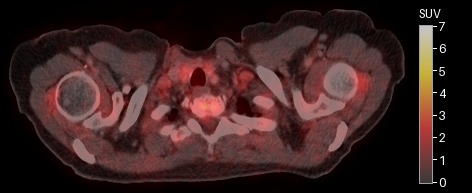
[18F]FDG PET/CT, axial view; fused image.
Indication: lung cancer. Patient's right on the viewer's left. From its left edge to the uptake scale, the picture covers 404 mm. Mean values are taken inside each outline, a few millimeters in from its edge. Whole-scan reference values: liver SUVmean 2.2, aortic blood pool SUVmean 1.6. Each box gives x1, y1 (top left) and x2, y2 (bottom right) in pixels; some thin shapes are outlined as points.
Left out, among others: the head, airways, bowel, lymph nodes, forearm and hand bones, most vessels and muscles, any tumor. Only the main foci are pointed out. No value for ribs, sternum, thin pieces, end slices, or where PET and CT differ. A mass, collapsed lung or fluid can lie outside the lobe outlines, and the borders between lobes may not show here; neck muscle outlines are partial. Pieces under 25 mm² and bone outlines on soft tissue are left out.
Level of the thoracic inlet.
[{"structure": "upper lobe of the left lung", "location": "x1=242 y1=104 x2=247 y2=109"}, {"structure": "left lobe of the thyroid", "location": "x1=201 y1=60 x2=215 y2=76"}, {"structure": "right lobe of the thyroid", "location": "x1=182 y1=60 x2=200 y2=81"}, {"structure": "left paraspinal muscles", "location": "x1=218 y1=135 x2=247 y2=158", "uptake": "mean SUV 0.7"}, {"structure": "right paraspinal muscles", "location": "x1=176 y1=136 x2=204 y2=157", "uptake": "mean SUV 0.7"}, {"structure": "left clavicle", "location": "x1=256 y1=65 x2=284 y2=100", "uptake": "mean SUV 0.7"}, {"structure": "right clavicle", "location": "outline 143,84 146,89 136,118 126,129 118,130 133,95", "uptake": "mean SUV 0.6"}, {"structure": "left humerus", "location": "x1=322 y1=62 x2=357 y2=101", "uptake": "mean SUV 0.6"}, {"structure": "right humerus", "location": "x1=55 y1=71 x2=99 y2=122", "uptake": "mean SUV 0.5"}, {"structure": "left scapula", "location": "x1=293 y1=91 x2=345 y2=119 and x1=329 y1=122 x2=347 y2=150", "uptake": "mean SUV 1.0"}, {"structure": "right scapula", "location": "x1=80 y1=96 x2=122 y2=129 and x1=72 y1=139 x2=93 y2=163", "uptake": "mean SUV 0.7"}, {"structure": "vertebrae (parts of two levels)", "location": "x1=190 y1=95 x2=223 y2=115 and x1=211 y1=118 x2=247 y2=140 and x1=171 y1=119 x2=200 y2=140 and x1=207 y1=136 x2=213 y2=152", "uptake": "mean SUV 2.4"}, {"structure": "right ribs", "location": "x1=151 y1=106 x2=169 y2=118 and x1=162 y1=125 x2=175 y2=134"}, {"structure": "left ribs", "location": "x1=253 y1=96 x2=272 y2=108 and x1=226 y1=111 x2=275 y2=129"}]